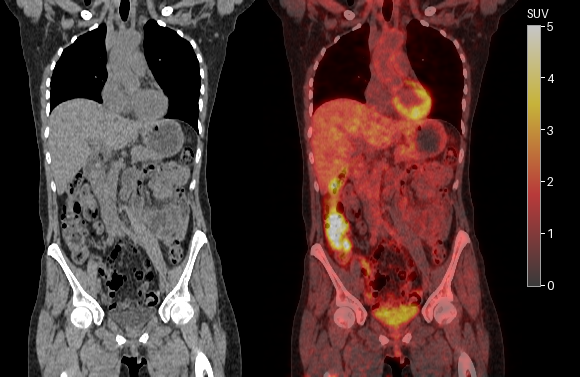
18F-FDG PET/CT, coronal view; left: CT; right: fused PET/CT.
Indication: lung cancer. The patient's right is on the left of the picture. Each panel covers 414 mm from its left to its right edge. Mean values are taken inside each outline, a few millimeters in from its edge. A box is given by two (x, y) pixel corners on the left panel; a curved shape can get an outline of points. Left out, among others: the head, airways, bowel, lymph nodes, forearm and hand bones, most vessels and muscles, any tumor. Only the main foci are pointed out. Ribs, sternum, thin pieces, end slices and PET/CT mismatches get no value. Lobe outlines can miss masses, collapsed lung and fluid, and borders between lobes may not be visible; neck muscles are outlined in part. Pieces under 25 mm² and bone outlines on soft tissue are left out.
The plane lies in the middle of the trunk.
The urinary bladder is at (109, 308)-(154, 325), peak SUV 3.9 in this picture. Liver, (48, 99)-(150, 194), SUVmean 2.1. The left lower lobe is at (165, 98)-(197, 130), SUVmean 0.3. Right lower lobe, (50, 88)-(101, 110), SUVmean 0.5. Right middle lobe, (50, 64)-(106, 93), SUVmean 0.3. Left upper lobe (144, 21)-(199, 102): SUVmean 0.3. The right upper lobe is at (57, 24)-(105, 68), SUVmean 0.3. Pancreas (132, 144)-(160, 160): SUVmean 1.9. The spleen is at (188, 137)-(190, 140). Stomach, (139, 118)-(183, 157), SUVmean 1.1. The left thyroid lobe is at (130, 0)-(135, 5). The right thyroid lobe is at (115, 0)-(119, 7). Myocardium, outline (144, 88) (158, 88) (161, 92) (164, 92) (168, 99) (166, 112) (157, 119) (138, 117) (130, 108) (131, 101) (139, 113) (148, 114) (149, 116) (159, 113) (163, 108) (161, 96), peak SUV 4.2 in this picture. Right atrium (101, 77)-(128, 112): SUVmean 1.1. Left ventricle, (130, 88)-(162, 115), SUVmean 2.1. The aorta is at (111, 32)-(140, 87) and (105, 163)-(119, 215), SUVmean 1.4. The left iliac artery is at outline (118, 221) (120, 221) (123, 226) (129, 229) (132, 233) (136, 234) (137, 241) (133, 241) (129, 234) (123, 230). Left external iliac artery: (159, 276)-(162, 280). The right iliac artery is at (106, 234)-(113, 245). The right external iliac artery is at (96, 278)-(100, 282). The left common iliac vein is at (114, 225)-(125, 237). The left external iliac vein is at (159, 281)-(164, 292). Right external iliac vein at (97, 283)-(101, 292). The right common iliac vein is at (106, 227)-(112, 233). Inferior vena cava, outline (102, 159) (104, 198) (107, 211) (111, 216) (108, 220) (102, 218) (101, 206) (97, 196) (101, 192) (98, 165), SUVmean 0.9. The pulmonary artery is at (129, 53)-(146, 74), SUVmean 1.2. The left gluteus medius is at (199, 244)-(215, 303), SUVmean 0.9. The right gluteus medius is at (45, 264)-(56, 305), SUVmean 0.7. The left gluteus minimus is at (191, 259)-(205, 307), SUVmean 0.9. The right gluteus minimus is at (55, 261)-(68, 305), SUVmean 0.9. The left iliopsoas is at outline (130, 208) (150, 229) (167, 268) (172, 268) (184, 258) (190, 242) (189, 258) (181, 275) (176, 279) (173, 288) (168, 292) (165, 290) (163, 279) (160, 277) (149, 253) (137, 237) (132, 224) and (187, 330)-(195, 344), SUVmean 0.8. Right iliopsoas, (65, 257)-(96, 295) and (69, 330)-(80, 348), SUVmean 0.8. Left ilium and acetabulum, outline (197, 229) (204, 234) (206, 241) (197, 249) (190, 268) (190, 275) (186, 283) (189, 299) (179, 301) (171, 310) (170, 307) (167, 313) (168, 320) (163, 322) (159, 309) (167, 294) (176, 286) (186, 264) (189, 262) (191, 242), SUVmean 1.6. The left pubic bone is at (140, 334)-(148, 342). Right ilium and acetabulum outline (53, 242) (58, 246) (64, 262) (82, 290) (89, 294) (103, 311) (103, 318) (100, 323) (94, 322) (93, 313) (91, 312) (90, 314) (90, 311) (86, 308) (77, 308) (73, 305) (73, 287) (69, 279) (59, 261) (51, 254) (47, 254) (48, 248): SUVmean 1.4. The right pubic bone is at (116, 336)-(124, 344). Left clavicle: (161, 6)-(171, 16). Right clavicle at (81, 9)-(90, 20). The left femur is at (171, 302)-(192, 323) and (195, 351)-(212, 376), SUVmean 1.0. Right femur (71, 306)-(90, 327) and (60, 371)-(66, 376): SUVmean 1.2. Right ribs: (90, 24)-(97, 29) and (71, 36)-(75, 42) and (57, 47)-(61, 55) and (51, 62)-(54, 68) and (46, 79)-(49, 85) and (45, 90)-(48, 98) and (46, 103)-(49, 115) and (44, 126)-(47, 136) and (46, 152)-(49, 162) and (51, 180)-(54, 188). Left ribs: (158, 21)-(164, 25) and (177, 30)-(182, 35) and (191, 39)-(195, 48) and (196, 54)-(201, 61) and (200, 69)-(203, 78) and (200, 84)-(203, 93) and (198, 99)-(201, 110) and (197, 120)-(200, 132) and (196, 148)-(199, 160) and (190, 180)-(195, 188).
There is also increased uptake at (65, 214)-(82, 247) and (80, 240)-(86, 248) (highest among them: peak above SUV 5, the top of the scale), outside the named organs. Uptake is also increased at (68, 182)-(73, 188) (peak SUV 4.6 in this picture).